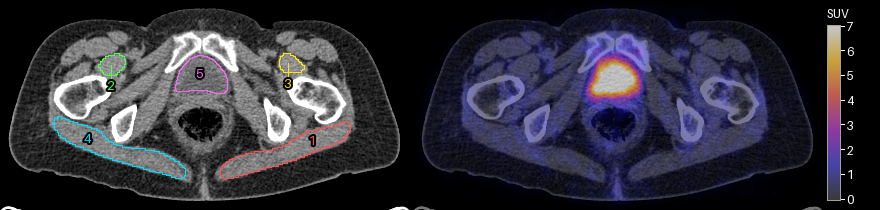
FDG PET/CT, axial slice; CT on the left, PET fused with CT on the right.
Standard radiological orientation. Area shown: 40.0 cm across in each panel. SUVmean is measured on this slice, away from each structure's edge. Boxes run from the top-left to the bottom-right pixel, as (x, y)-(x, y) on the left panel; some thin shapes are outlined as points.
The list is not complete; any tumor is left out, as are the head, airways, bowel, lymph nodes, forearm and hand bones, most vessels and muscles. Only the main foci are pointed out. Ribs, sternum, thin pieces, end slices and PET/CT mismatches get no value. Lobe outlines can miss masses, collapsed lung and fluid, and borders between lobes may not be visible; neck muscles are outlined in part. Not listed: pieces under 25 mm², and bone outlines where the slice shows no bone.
The slice passes through the pelvis.
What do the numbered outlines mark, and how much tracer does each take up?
1: left gluteus maximus, mean SUV 0.4
2: right iliopsoas muscle, mean SUV 0.4
3: left iliopsoas muscle, mean SUV 0.6
4: right gluteus maximus, mean SUV 0.5
5: bladder, peak above the display maximum of SUV 7
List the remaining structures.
Left pubis: (203, 35)-(238, 70); mean SUV 1.6
Left ischium: (263, 99)-(290, 141); mean SUV 0.8
Right pubis: (165, 33)-(201, 72); mean SUV 1.3
Right ischium: (111, 105)-(136, 141); mean SUV 0.9
Left femur: (287, 76)-(345, 123); mean SUV 0.5
Right femur: (54, 75)-(111, 118); mean SUV 0.5